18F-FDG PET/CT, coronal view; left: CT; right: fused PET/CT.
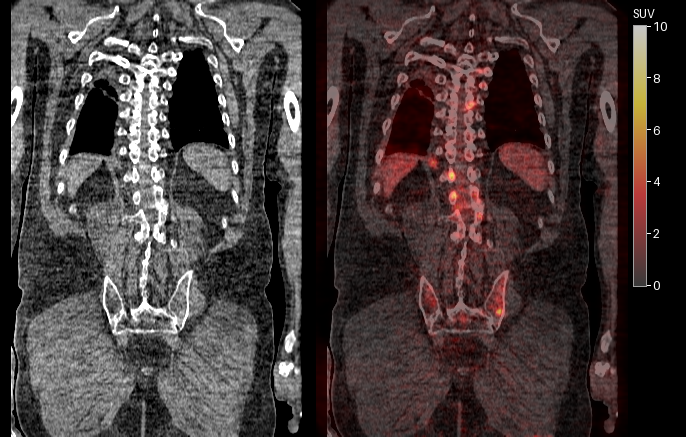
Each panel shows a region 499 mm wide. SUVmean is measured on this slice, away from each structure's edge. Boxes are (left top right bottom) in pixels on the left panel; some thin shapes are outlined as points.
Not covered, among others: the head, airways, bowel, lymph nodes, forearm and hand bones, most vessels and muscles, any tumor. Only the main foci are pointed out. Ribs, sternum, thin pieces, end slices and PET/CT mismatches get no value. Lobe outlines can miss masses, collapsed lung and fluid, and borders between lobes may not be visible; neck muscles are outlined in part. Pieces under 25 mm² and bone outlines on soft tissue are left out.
The plane lies in the back part of the trunk.
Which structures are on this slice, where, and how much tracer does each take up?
Liver (66 154 100 196): mean SUV 2.4. The lower lobe of the left lung is at (169 51 227 149), mean SUV 0.5. The lower lobe of the right lung is at (70 90 116 153) and outline 97,81 102,81 103,83 106,81 106,87 112,88 112,91 115,92 115,97 114,95 110,95 103,85 98,85 96,87 94,83 96,83, mean SUV 0.8. The spleen is at (183 144 231 190), mean SUV 1.8. The left paraspinal muscles are at (149 238 194 303) and (157 11 178 52), mean SUV 0.7. Right paraspinal muscles (91 218 142 307) and (129 8 153 52): mean SUV 0.6. The left gluteus maximus is at (157 302 254 436), mean SUV 0.5. The right gluteus maximus is at (33 289 131 436), mean SUV 0.4. Left gluteus medius, (190 279 208 310), mean SUV 0.4. Left iliac bone (168 270 191 329): mean SUV 1.8 away from the focus. The right iliac bone is at (103 276 122 322), mean SUV 1.5. Sacrum and coccyx, (112 293 177 335) and (142 368 148 372), mean SUV 1.1. Left humerus (284 90 298 132): mean SUV 0.4. Right humerus (10 86 22 121): mean SUV 0.6. The left scapula is at outline 199,4 199,8 201,9 202,11 203,11 205,15 212,15 212,16 213,17 215,17 216,19 221,19 222,22 224,24 224,31 226,35 228,36 228,37 230,39 234,39 235,38 237,39 242,39 242,44 238,52 235,52 235,51 233,50 232,48 232,45 230,44 229,41 227,40 226,38 225,38 225,36 224,35 224,30 220,23 218,22 216,22 216,21 215,20 213,20 212,18 208,18 207,16 202,16 201,14 196,14 196,6 198,6, mean SUV 0.7. Right scapula outline 116,6 117,10 112,18 98,18 95,22 86,26 84,33 76,42 71,42 69,32 81,32 90,19 100,17 101,15 109,15: mean SUV 0.8. Vertebrae (parts of 16 levels), (154 15 158 22) and (152 30 156 37) and (147 43 156 52) and (128 45 137 53) and (140 51 172 67) and (128 64 167 82) and (129 81 143 97) and (149 81 160 95) and (130 94 140 112) and (149 96 159 110) and (126 111 139 130) and (147 111 156 127) and (147 128 159 143) and (127 129 139 147) and (147 144 158 160) and (128 146 139 162) and (132 167 137 181) and (151 167 157 181) and (154 188 167 209) and (132 191 139 203) and (154 208 165 241) and outline 138,210 141,210 148,223 148,233 142,241 138,239 138,234 141,230 140,223 135,220 128,220 125,217 122,220 121,218 123,216 134,216 and (135 233 139 239) and (160 233 165 243) and (171 238 176 247) and (144 242 148 262) and (141 261 146 277) and (140 278 145 286), mean SUV 1.8 outside the foci. The right ribs are at (105 38 128 48) and (89 53 105 65) and (112 56 129 68) and (82 73 91 85) and (119 75 129 85) and (120 90 131 102) and (75 94 82 108) and (120 109 129 117) and (66 118 74 134) and (117 128 125 134) and (120 146 125 153) and (60 150 65 162) and (124 174 129 181) and (58 182 62 192) and (70 204 75 211). The left ribs are at (183 38 211 48) and (172 53 182 61) and (207 56 217 67) and (167 68 175 76) and (214 75 220 87) and (163 81 170 89) and (218 96 224 106) and (160 96 166 104) and (222 113 228 125) and (158 113 165 121) and (161 128 167 138) and (228 133 234 147) and (161 150 164 155) and (232 159 236 172) and (232 189 236 202) and (221 218 225 226).
There is a focus of increased uptake in the spine (SUV up to 7.2 here), at (132 171 137 179). There is a focus of increased uptake in the left iliac bone (SUV up to 6.3 here), at (180 308 185 314). There is a focus of increased uptake at the edge of the spine (SUV up to 5.9 here), at (135 191 141 198). There is a focus of increased uptake in the spine (SUV up to 4.9 here), at (151 103 157 108). Uptake next to a vertebra can come from degenerative change or muscle, though infection, inflammation or a tumor can look alike.
There is also increased uptake at (140 204 143 207) (SUV up to 4.4 here).